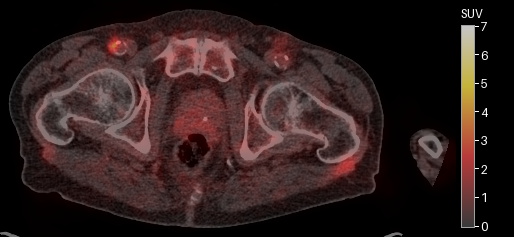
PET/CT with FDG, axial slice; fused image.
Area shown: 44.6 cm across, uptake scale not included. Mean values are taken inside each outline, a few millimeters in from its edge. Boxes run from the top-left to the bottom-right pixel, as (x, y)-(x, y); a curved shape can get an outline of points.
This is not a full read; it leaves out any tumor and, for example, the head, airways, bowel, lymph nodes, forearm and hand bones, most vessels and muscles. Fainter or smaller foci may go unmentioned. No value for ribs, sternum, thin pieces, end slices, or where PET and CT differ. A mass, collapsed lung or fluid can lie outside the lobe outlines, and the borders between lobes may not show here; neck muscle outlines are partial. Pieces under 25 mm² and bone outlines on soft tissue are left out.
Pelvic level.
The left femoral artery is at (275, 55)-(288, 68). Right femoral artery at (110, 41)-(125, 54). The left femoral vein is at (264, 50)-(276, 63). Right femoral vein at (126, 41)-(136, 54). The left gluteus maximus is at (217, 166)-(339, 211), SUVmean 0.5. Right gluteus maximus (47, 149)-(168, 209): SUVmean 0.5. Left iliopsoas, (300, 64)-(326, 94), SUVmean 0.4. The right iliopsoas is at (73, 47)-(106, 66), SUVmean 0.4. The left hip bone around the acetabulum is at (240, 93)-(283, 160), SUVmean 0.9. Left pubic bone (200, 39)-(234, 81): SUVmean 1.1. Right hip bone around the acetabulum, (106, 69)-(149, 154), SUVmean 0.7. The right pubic bone is at (158, 38)-(199, 77), SUVmean 1.1. Coccyx or lowest sacrum: (190, 189)-(200, 203). Left femur, (261, 81)-(359, 162), SUVmean 0.5. The right femur is at (35, 68)-(134, 144), SUVmean 0.3.